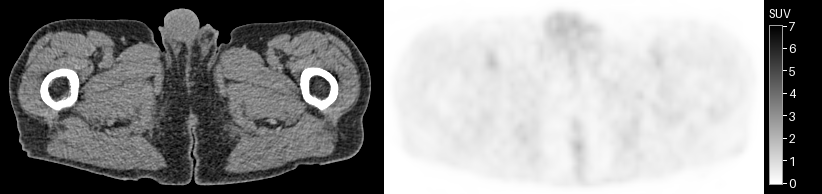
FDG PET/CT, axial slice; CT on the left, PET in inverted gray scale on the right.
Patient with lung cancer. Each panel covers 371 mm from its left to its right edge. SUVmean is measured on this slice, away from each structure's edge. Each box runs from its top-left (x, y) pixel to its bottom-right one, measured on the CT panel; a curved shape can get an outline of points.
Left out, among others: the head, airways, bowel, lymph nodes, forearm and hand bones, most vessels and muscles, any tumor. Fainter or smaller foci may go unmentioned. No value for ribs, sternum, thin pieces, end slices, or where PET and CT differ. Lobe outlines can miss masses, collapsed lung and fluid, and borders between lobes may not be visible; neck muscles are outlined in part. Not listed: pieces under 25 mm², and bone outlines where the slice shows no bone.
Level of the upper thighs, below the pelvic bones.
Left gluteus maximus (231, 118) to (332, 170): SUVmean about 0.5. Right gluteus maximus (51, 120) to (159, 167): SUVmean about 0.6. Left femur, (300, 67) to (337, 109), SUVmean about 0.5. Right femur (40, 68) to (78, 110): SUVmean about 0.4.